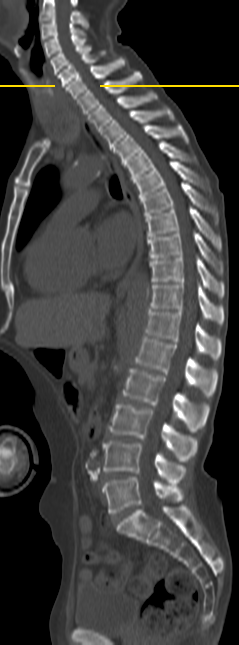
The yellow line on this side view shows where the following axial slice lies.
The line runs through the body of C7.
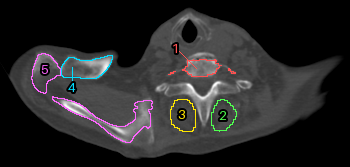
Axial CT, bone window.
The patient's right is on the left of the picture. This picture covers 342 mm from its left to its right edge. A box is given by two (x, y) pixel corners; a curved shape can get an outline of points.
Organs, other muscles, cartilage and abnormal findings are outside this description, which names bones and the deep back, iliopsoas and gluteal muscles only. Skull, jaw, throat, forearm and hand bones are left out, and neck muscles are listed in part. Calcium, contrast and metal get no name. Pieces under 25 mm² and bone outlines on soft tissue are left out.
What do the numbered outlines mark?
1: C7 vertebra
2: left deep back muscles
3: right deep back muscles
4: right clavicle
5: right scapula
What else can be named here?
Part of C6: (191, 52)-(213, 56)
Part of T1: outline (217, 80) (236, 85) (239, 91) (216, 94) (204, 125) (189, 94) (165, 94) (168, 85) (190, 83) (197, 94) (206, 95)
Left 1st rib: (235, 80)-(250, 88)
Right 1st rib: (156, 83)-(167, 90)